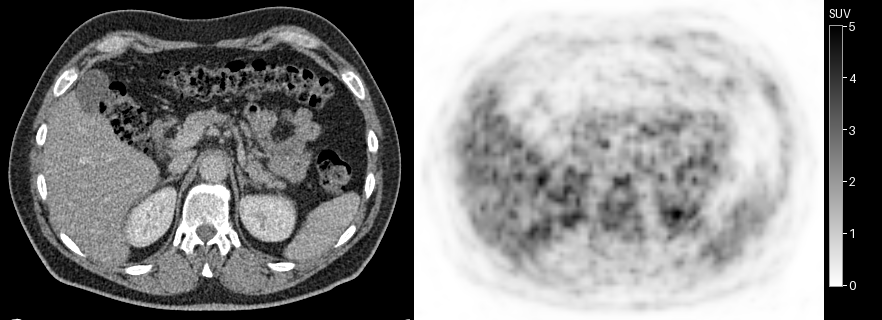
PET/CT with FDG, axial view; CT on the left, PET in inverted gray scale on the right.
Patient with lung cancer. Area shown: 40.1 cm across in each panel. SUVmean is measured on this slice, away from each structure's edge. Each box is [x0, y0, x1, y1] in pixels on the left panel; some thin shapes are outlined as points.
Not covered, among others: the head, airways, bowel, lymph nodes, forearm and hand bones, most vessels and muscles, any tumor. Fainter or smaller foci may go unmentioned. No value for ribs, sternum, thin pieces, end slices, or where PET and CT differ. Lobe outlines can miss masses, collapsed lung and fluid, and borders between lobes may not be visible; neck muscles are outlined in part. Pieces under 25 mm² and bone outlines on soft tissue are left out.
Abdominal level.
Left adrenal at [238, 168, 255, 188]. Right adrenal: [162, 176, 180, 182]. Gallbladder, [76, 69, 108, 115], mean SUV 1.1. Left kidney [239, 194, 295, 241]: mean SUV 2.8. Right kidney [124, 186, 175, 247]: mean SUV 2.8. Liver [44, 91, 158, 264]: mean SUV 2.4. The pancreas is at [179, 109, 237, 133] and [246, 149, 285, 188] and [241, 122, 249, 136], mean SUV 1.9. Spleen, [286, 192, 358, 259], mean SUV 2.0. Aorta [199, 154, 226, 181]: mean SUV 1.8. The IVC is at [169, 152, 192, 173], mean SUV 1.9. The portal or splenic vein is at [170, 128, 203, 148] and [233, 128, 245, 162], mean SUV 2.2. The left paraspinal muscles are at [215, 253, 277, 290], mean SUV 0.9. The right paraspinal muscles are at [139, 254, 200, 290], mean SUV 1.0. The vertebrae (parts of two levels) are at [180, 187, 230, 255] and [202, 265, 210, 276], mean SUV 2.7. The right ribs are at [55, 71, 77, 95] and [36, 123, 46, 144] and [38, 174, 44, 198] and [174, 227, 183, 244] and [61, 232, 80, 253] and [125, 266, 149, 273]. Left ribs at [343, 72, 363, 98] and [369, 131, 377, 150] and [366, 172, 374, 196] and [336, 225, 355, 245] and [228, 228, 240, 246] and [269, 263, 294, 270].
Increased uptake in or close to the left kidney lies at [256, 210, 268, 219]; peak above the display maximum of SUV 5. On PET there is increased uptake at [158, 215, 164, 218], in or next to the right kidney (SUV up to 4.3 here).